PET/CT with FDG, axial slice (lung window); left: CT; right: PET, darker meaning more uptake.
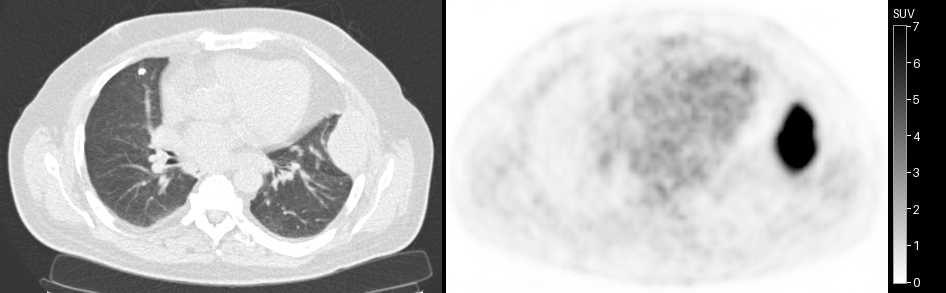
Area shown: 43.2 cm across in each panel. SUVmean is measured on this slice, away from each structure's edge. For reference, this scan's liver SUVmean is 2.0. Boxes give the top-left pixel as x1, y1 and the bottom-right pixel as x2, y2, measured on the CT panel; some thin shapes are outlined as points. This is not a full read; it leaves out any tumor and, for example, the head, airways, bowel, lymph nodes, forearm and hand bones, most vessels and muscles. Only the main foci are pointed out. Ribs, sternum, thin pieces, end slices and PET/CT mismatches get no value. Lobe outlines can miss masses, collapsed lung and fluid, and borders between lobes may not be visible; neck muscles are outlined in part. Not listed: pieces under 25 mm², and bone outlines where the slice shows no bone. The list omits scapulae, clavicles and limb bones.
The slice passes through the chest.
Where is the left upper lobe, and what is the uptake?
Outline 327,114 337,115 326,137 326,151 335,168 345,176 334,176 301,159 277,159 268,153 286,146 294,134 306,131; SUVmean about 0.6, well below the liver.
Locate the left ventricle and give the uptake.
At x1=240 y1=74 x2=296 y2=125; SUVmean about 2.3, above the liver.
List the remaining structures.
Right atrium: x1=163 y1=77 x2=186 y2=113; SUVmean about 1.6, below the liver
Aorta: x1=187 y1=87 x2=219 y2=116 and x1=234 y1=166 x2=262 y2=193; SUVmean about 2.0, similar to the liver
Vertebrae (parts of two levels): x1=195 y1=176 x2=234 y2=211 and x1=198 y1=217 x2=207 y2=222 and x1=218 y1=219 x2=233 y2=227 and x1=195 y1=220 x2=233 y2=244 and x1=237 y1=234 x2=248 y2=242; SUVmean about 1.6
Left lower lobe: x1=250 y1=154 x2=352 y2=239; SUVmean about 0.7, well below the liver
Left deep back muscles: x1=222 y1=235 x2=262 y2=260; SUVmean about 0.8
Right middle lobe: x1=93 y1=66 x2=166 y2=156; SUVmean about 0.7, well below the liver
Left atrium: x1=183 y1=120 x2=244 y2=162; SUVmean about 2.1, similar to the liver
Right ribs: x1=90 y1=60 x2=129 y2=96 and x1=74 y1=127 x2=82 y2=174 and outline 88,194 92,195 112,217 113,227 119,231 108,227 97,216 88,200 and x1=190 y1=195 x2=195 y2=203 and x1=182 y1=203 x2=198 y2=224
Right upper lobe: outline 143,58 167,58 169,62 160,66 133,93 103,105 92,121 92,131 96,136 85,139 86,120 106,81; SUVmean about 0.5, well below the liver
Left ribs: x1=307 y1=51 x2=343 y2=82 and x1=347 y1=177 x2=363 y2=213 and outline 239,200 242,215 267,237 280,243 307,243 328,232 333,233 326,242 298,256 273,250 238,226 233,214
Sternum: x1=208 y1=33 x2=246 y2=50
Right deep back muscles: x1=167 y1=231 x2=210 y2=256; SUVmean about 0.7
Right lower lobe: x1=83 y1=137 x2=196 y2=227; SUVmean about 0.5, well below the liver
Right ventricle: x1=196 y1=55 x2=267 y2=90; SUVmean about 1.6, below the liver
Myocardium: x1=231 y1=61 x2=310 y2=140; SUVmean about 2.3, above the liver
Increased uptake in the chest, left of the midline, next to the left upper lobe covers x1=327 y1=102 x2=372 y2=175 (peak over SUV 7, where the scale ends).